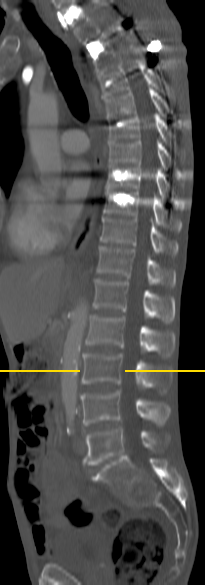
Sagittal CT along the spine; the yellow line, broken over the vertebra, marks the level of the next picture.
The line runs through the body of L3.
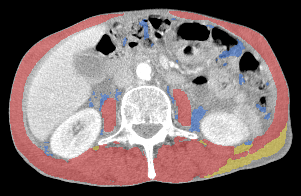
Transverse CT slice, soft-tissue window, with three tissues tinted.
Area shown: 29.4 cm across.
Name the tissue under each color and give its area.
Yellow: subcutaneous fat, 9 cm²
Blue: visceral fat, 10 cm²
Red: skeletal muscle, 108 cm²